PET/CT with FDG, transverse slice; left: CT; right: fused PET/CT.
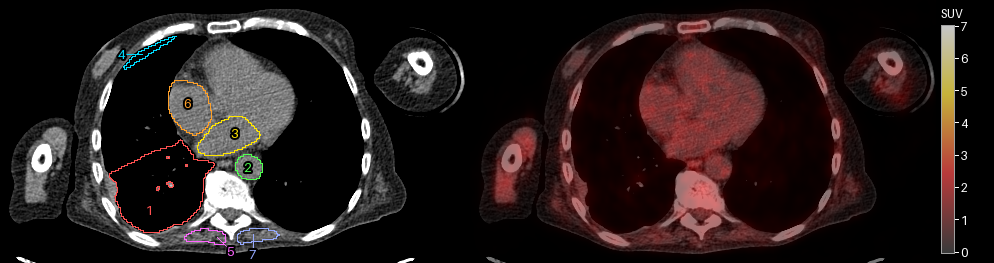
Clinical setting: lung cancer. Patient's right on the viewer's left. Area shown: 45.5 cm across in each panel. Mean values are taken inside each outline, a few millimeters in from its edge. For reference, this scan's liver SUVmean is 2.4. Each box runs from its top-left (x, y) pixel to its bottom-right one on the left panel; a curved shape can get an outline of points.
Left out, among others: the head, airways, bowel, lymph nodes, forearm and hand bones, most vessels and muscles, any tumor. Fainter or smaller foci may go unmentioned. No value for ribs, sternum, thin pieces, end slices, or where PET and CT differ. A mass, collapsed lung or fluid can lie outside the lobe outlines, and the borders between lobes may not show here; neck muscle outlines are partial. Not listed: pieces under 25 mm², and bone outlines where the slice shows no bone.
Thoracic level.
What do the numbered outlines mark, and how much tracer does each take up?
1: lower lobe of the right lung, mean SUV 0.4, well below the liver
2: aorta, mean SUV 1.4, below the liver
3: left atrium, mean SUV 1.5, below the liver
4: upper lobe of the right lung
5: right paraspinal muscles, mean SUV 0.9
6: right atrium, mean SUV 1.4, below the liver
7: left paraspinal muscles, mean SUV 0.8
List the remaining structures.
Lower lobe of the left lung: (254, 119) to (362, 230); mean SUV 0.3, well below the liver
Middle lobe of the right lung: (101, 36) to (203, 172); mean SUV 0.3, well below the liver
Upper lobe of the left lung: (234, 30) to (359, 139); mean SUV 0.2, well below the liver
Heart muscle: outline (261, 70) (280, 71) (290, 77) (296, 90) (293, 118) (273, 139) (263, 139) (261, 134) (273, 128) (283, 116) (288, 101) (284, 86) (277, 79) (266, 78) (247, 95) (231, 93) (235, 86); mean SUV 1.0, below the liver
Left ventricle: (224, 79) to (287, 133); mean SUV 1.3, below the liver
Right ventricle: (203, 46) to (263, 92); mean SUV 1.2, below the liver
Left humerus: (408, 51) to (432, 74); mean SUV 1.0
Right humerus: (32, 144) to (51, 172); mean SUV 1.0
Sternum: (206, 20) to (241, 33)
Vertebrae (parts of two levels): (206, 171) to (250, 210) and (211, 214) to (225, 221) and (237, 216) to (248, 221) and (211, 219) to (250, 238); mean SUV 1.7
Right ribs: (143, 33) to (162, 45) and (100, 83) to (111, 110) and (92, 131) to (99, 150) and (94, 163) to (102, 184) and (103, 199) to (117, 222) and (191, 201) to (212, 226) and (129, 233) to (159, 246)
Left ribs: (277, 20) to (308, 35) and (345, 68) to (356, 95) and (361, 120) to (368, 139) and (361, 154) to (370, 175) and (348, 191) to (359, 212) and (248, 202) to (264, 221) and (301, 225) to (331, 239)